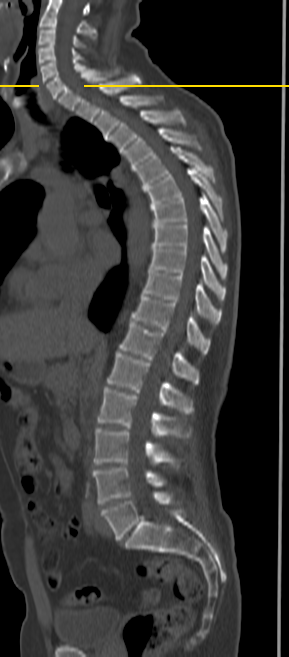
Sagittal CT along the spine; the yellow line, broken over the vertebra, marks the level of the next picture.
Level: C6.
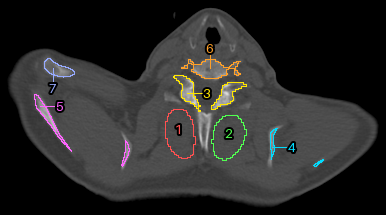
CT, axial slice, bone window.
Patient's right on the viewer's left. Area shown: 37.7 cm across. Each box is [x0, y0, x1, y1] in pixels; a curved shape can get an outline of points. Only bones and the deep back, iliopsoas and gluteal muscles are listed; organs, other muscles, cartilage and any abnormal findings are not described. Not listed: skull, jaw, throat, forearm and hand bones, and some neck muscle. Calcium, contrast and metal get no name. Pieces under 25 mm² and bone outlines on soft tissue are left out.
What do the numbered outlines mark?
1: right deep back muscles (part)
2: left deep back muscles (part)
3: C7 vertebra
4: left scapula
5: right scapula
6: C6 vertebra
7: right clavicle
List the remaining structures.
Part of T1: [198, 112, 210, 152] and [165, 93, 180, 101] and [242, 104, 249, 108]